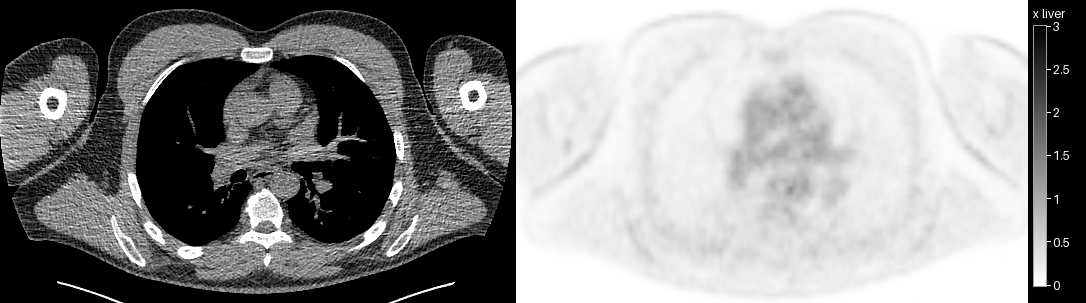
PET/CT with FDG, axial view; CT on the left, PET in inverted gray scale on the right.
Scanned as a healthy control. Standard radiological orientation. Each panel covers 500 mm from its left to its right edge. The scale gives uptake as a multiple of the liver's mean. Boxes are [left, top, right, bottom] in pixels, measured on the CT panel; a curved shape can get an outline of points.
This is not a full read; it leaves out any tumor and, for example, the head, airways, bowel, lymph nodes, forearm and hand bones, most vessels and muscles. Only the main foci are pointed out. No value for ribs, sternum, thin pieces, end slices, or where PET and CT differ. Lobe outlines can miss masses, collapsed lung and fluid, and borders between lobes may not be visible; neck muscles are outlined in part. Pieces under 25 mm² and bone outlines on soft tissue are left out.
The slice passes through the chest.
The lower lobe of the left lung is at [288, 171, 393, 243], about 0.3 x liver. Lower lobe of the right lung [141, 178, 249, 246]: about 0.3 x liver. Middle lobe of the right lung [136, 125, 223, 186]: about 0.2 x liver. The upper lobe of the left lung is at [273, 56, 395, 178], about 0.2 x liver. Upper lobe of the right lung, [140, 59, 257, 140], about 0.1 x liver. The right atrium is at [221, 86, 242, 124], about 0.7 x liver. The aorta is at [238, 95, 271, 127] and [270, 171, 300, 198], about 0.9 x liver. The right ventricular outflow tract where it becomes the main pulmonary artery is at [269, 76, 299, 115], about 0.8 x liver. The pulmonary artery is at [218, 160, 239, 175] and [321, 183, 328, 188]. The left paraspinal muscles are at [272, 243, 316, 269], about 0.4 x liver. Right paraspinal muscles, [215, 243, 262, 269], about 0.4 x liver. Left humerus, [459, 81, 486, 110], about 0.2 x liver. Right humerus [39, 87, 67, 119]: about 0.2 x liver. Left scapula: [387, 219, 416, 255]. Right scapula outline 112,218 131,240 144,261 143,265 133,261 122,248 112,226: about 0.4 x liver. The sternum is at [241, 47, 272, 62]. Vertebrae (parts of two levels), [248, 189, 282, 227] and [240, 231, 290, 247] and [264, 256, 270, 264], about 0.6 x liver. Right ribs at [144, 62, 179, 102] and [129, 174, 139, 204] and [144, 222, 163, 242] and [178, 246, 202, 258]. Left ribs at [337, 57, 364, 81] and [394, 133, 402, 159] and [389, 182, 400, 205] and [357, 223, 384, 247].